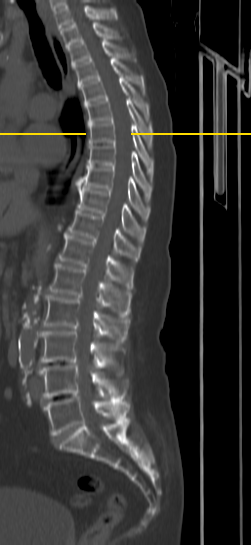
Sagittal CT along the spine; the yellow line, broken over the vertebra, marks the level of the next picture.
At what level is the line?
The slice is at T7.
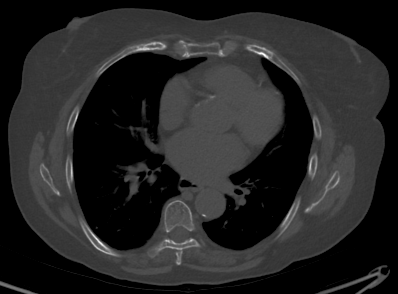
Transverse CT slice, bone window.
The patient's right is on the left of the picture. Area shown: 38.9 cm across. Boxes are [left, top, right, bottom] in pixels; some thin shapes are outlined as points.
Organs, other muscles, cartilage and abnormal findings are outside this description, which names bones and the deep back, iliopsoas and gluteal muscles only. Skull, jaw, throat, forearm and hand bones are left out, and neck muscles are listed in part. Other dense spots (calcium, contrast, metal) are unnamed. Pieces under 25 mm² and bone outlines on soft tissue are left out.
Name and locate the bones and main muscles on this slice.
The part of T6 is at [176, 251, 181, 264]. T7 at [164, 200, 193, 232] and [148, 238, 200, 257]. Left rib 4: [270, 55, 300, 84]. The left rib 5 is at [313, 118, 320, 140]. Left rib 6: [308, 156, 316, 179]. Left rib 7 at [275, 200, 298, 239]. Right rib 4 at [95, 50, 131, 77]. Right rib 5: [66, 108, 77, 136]. Right rib 6 at [65, 158, 72, 193]. Right rib 7 at outline 81,221 97,239 120,256 107,254 97,249 84,232. Sternum at [184, 43, 222, 56]. Left scapula at [306, 172, 339, 211]. Right scapula at [40, 164, 58, 194]. Left paraspinal muscles: [185, 250, 218, 264]. The right paraspinal muscles are at [144, 250, 173, 266].